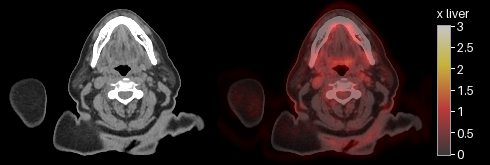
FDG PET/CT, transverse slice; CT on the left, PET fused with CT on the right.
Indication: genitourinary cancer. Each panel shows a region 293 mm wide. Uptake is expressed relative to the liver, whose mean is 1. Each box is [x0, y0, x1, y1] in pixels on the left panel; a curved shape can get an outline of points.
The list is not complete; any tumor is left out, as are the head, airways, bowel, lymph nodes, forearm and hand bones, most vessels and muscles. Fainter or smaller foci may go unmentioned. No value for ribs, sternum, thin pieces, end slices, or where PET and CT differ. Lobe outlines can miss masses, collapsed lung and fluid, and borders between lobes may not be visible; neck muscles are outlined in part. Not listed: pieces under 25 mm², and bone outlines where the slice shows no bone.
Level of the upper cervical spine.
The cervical vertebra is at [108, 81, 142, 103], mean uptake 0.5 times the liver's.